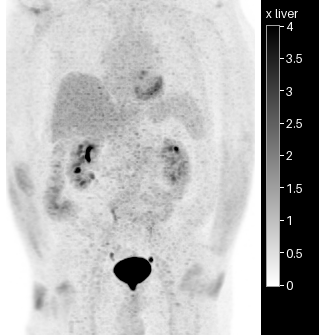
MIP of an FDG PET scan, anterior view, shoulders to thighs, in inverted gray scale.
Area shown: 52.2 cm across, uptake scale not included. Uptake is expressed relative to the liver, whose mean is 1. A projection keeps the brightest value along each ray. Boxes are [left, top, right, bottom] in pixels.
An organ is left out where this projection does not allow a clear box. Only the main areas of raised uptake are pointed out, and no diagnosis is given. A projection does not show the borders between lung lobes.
| Structure | Location | Uptake |
|---|---|---|
| heart | [99, 58, 167, 104] | peak uptake 3.0 times the liver's mean |
| liver | [49, 69, 146, 143] | projected value about 1.3 x the liver's mean |
| spleen | [154, 84, 205, 140] | projected value about 0.9 x the liver's mean |
| left kidney | [156, 131, 191, 188] | peak above 4 times the liver's mean, the top of the scale |
| right kidney | [64, 129, 103, 191] | peak above 4 times the liver's mean, the top of the scale |
| urinary bladder | [111, 255, 152, 291] | peak above 4 times the liver's mean, the top of the scale |
A focus of increased uptake lies in or next to an arm or hand, at [30, 7, 40, 14]; peak uptake 2.0 times the liver's mean.